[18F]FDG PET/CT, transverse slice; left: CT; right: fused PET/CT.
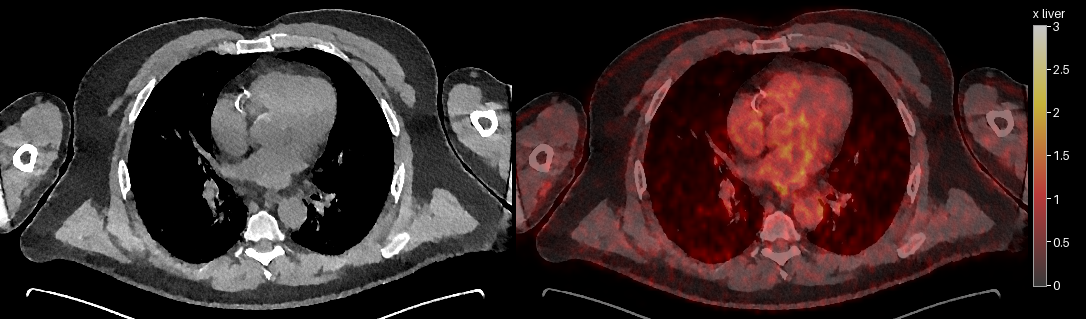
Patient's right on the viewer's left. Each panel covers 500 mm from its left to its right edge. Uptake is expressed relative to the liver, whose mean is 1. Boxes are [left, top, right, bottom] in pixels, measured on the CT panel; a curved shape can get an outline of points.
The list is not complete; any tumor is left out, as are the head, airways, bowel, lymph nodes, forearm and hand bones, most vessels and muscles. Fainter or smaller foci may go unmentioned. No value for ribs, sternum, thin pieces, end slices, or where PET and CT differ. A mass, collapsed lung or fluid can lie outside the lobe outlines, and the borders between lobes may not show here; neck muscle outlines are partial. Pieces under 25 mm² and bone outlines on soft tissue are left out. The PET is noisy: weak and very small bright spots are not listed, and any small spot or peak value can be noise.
Thoracic level.
| Structure | Location | Uptake |
|---|---|---|
| left lower lobe | [292, 195, 383, 255] | mean uptake 0.5 times the liver's |
| right lower lobe | [133, 181, 246, 263] | mean uptake 0.5 times the liver's |
| right middle lobe | [127, 52, 257, 187] | mean uptake 0.3 times the liver's |
| left upper lobe | [281, 47, 393, 201] | mean uptake 0.3 times the liver's |
| right upper lobe | [132, 185, 146, 192] | - |
| myocardium | outline 317,74 327,77 336,88 337,115 330,135 317,152 309,156 301,148 323,122 326,113 323,91 312,87 305,94 294,129 281,124 275,117 292,91 306,77 | mean uptake 0.8 times the liver's |
| left atrium | [241, 143, 303, 185] | mean uptake 1.1 times the liver's |
| right atrium | [211, 97, 250, 153] | mean uptake 1.0 times the liver's |
| left ventricle | [278, 88, 325, 149] | mean uptake 0.8 times the liver's |
| right ventricle | [246, 68, 307, 116] | mean uptake 1.0 times the liver's |
| aorta | [278, 198, 307, 227] and [251, 122, 274, 144] | mean uptake 1.1 times the liver's |
| left deep back muscles | [272, 257, 313, 279] | mean uptake 0.4 times the liver's |
| right deep back muscles | [220, 259, 262, 282] | mean uptake 0.3 times the liver's |
| left humerus | [471, 109, 498, 135] | mean uptake 0.3 times the liver's |
| right humerus | [12, 144, 37, 172] | mean uptake 0.4 times the liver's |
| left scapula | [382, 233, 407, 257] | mean uptake 0.6 times the liver's |
| sternum | [236, 37, 272, 52] | - |
| vertebrae (parts of two levels) | [245, 211, 281, 241] and [245, 248, 283, 264] and [265, 271, 271, 278] | mean uptake 0.7 times the liver's |
| right ribs | outline 152,79 154,79 154,84 150,93 143,102 136,118 129,121 138,94 and [118, 159, 130, 198] and [234, 247, 242, 254] and [197, 263, 215, 270] | - |
| left ribs | [336, 51, 347, 58] and [381, 99, 397, 135] and [392, 163, 404, 201] | - |